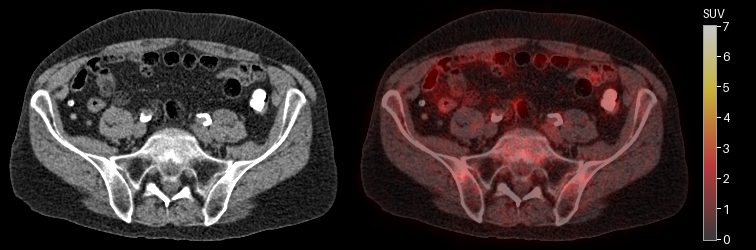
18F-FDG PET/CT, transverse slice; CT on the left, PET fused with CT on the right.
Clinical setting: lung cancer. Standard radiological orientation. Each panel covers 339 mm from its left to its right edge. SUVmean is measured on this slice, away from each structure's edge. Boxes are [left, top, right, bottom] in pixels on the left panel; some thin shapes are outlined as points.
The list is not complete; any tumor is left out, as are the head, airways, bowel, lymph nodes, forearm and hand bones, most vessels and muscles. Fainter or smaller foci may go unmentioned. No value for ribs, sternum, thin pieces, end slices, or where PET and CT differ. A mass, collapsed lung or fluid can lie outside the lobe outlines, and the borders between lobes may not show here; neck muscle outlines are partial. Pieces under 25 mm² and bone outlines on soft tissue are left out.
The slice passes through the pelvis.
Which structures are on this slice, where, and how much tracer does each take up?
Left iliac artery at [197, 113, 210, 124]. The right iliac artery is at [140, 110, 150, 121]. The left iliac vein is at [192, 125, 213, 142]. Right iliac vein at [132, 122, 145, 136]. Left deep back muscles [172, 200, 199, 224]: SUVmean about 0.6. The right deep back muscles are at [136, 197, 162, 224], SUVmean about 0.8. Left gluteus maximus: [228, 204, 253, 219]. Right gluteus maximus: [80, 197, 108, 215]. Left gluteus medius outline 302,116 307,117 310,130 304,164 259,195 247,201 236,201 234,193 246,174 283,149: SUVmean about 0.6. Right gluteus medius outline 32,122 39,123 55,147 81,160 101,177 105,188 101,196 91,195 69,183 35,156 31,144: SUVmean about 0.6. The left psoas is at [211, 110, 244, 141], SUVmean about 0.7. The left iliacus is at outline 279,108 282,113 278,138 255,155 242,158 234,155 234,148 265,138, SUVmean about 0.7. The right psoas is at [102, 108, 133, 138], SUVmean about 0.8. The right iliacus is at [66, 136, 111, 153], SUVmean about 0.9. The left ilium is at outline 289,88 296,88 304,96 292,127 275,150 242,173 231,188 224,212 215,223 206,226 202,210 212,187 231,169 232,163 261,156 279,138, SUVmean about 1.1. The right ilium is at outline 37,90 47,91 54,122 62,136 80,150 110,160 111,166 121,174 131,194 130,221 120,218 109,204 108,188 100,171 84,156 63,146 49,132 45,120 31,104, SUVmean about 1.1. Sacrum [111, 133, 231, 195] and outline 149,184 155,185 169,200 187,187 191,198 182,196 181,198 171,199 166,207 165,202 155,193 145,195 146,187 and [163, 176, 178, 181]: SUVmean about 1.2.